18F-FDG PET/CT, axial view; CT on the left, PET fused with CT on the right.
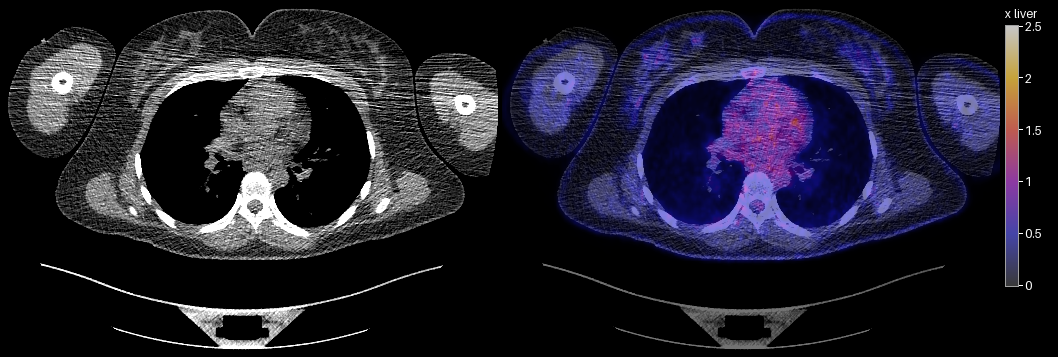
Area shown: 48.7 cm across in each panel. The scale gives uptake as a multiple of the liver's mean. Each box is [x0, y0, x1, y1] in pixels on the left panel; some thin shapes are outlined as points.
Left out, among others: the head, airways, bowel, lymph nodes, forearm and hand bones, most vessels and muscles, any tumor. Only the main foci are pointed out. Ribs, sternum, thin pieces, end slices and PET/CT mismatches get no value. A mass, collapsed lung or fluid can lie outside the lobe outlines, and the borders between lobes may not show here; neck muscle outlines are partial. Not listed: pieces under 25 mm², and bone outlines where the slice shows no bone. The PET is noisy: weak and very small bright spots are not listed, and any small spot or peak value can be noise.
Chest.
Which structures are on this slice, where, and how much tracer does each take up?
On this slice:
Lower lobe of the left lung: [274, 171, 361, 227]; about 0.3 x liver
Lower lobe of the right lung: [149, 164, 243, 224]; about 0.3 x liver
Middle lobe of the right lung: [184, 133, 217, 166]
Upper lobe of the left lung: [278, 78, 367, 184]; about 0.2 x liver
Upper lobe of the right lung: [141, 82, 243, 186]; about 0.2 x liver
Heart muscle: [282, 112, 308, 137]
Left atrium: [246, 141, 281, 159]; about 0.8 x liver
Right atrium: [220, 108, 234, 130]
Right ventricle: [241, 83, 296, 116]; about 0.9 x liver
Aorta: [238, 119, 266, 140] and [267, 167, 287, 187]; about 0.9 x liver
Left paraspinal muscles: [260, 222, 290, 244]; about 0.3 x liver
Right paraspinal muscles: [220, 220, 251, 241]; about 0.3 x liver
Left humerus: [454, 95, 475, 114]; about 0.3 x liver
Right humerus: [51, 72, 72, 93]; about 0.5 x liver
Left scapula: [376, 198, 388, 212]
Sternum: [237, 66, 266, 77]
Vertebrae (parts of two levels): [245, 174, 266, 182] and [240, 195, 271, 216] and [247, 217, 263, 227]
Right ribs: [171, 77, 194, 92] and [136, 154, 141, 177] and [141, 186, 150, 202] and outline 238,195 240,205 228,223 219,229 204,232 202,228 221,219 230,211 and [157, 210, 174, 226]
Left ribs: [367, 132, 373, 158] and [361, 181, 369, 197] and outline 272,197 281,215 294,226 307,232 308,235 297,235 281,227 269,205 and [337, 206, 354, 225]